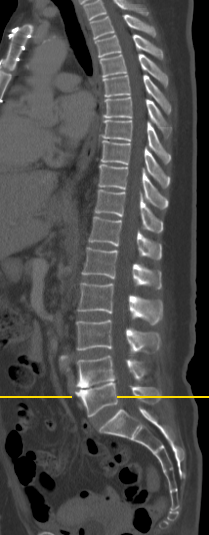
Sagittal CT along the spine; the yellow line, broken over the vertebra, marks the level of the next picture.
The line runs through the body of L5.
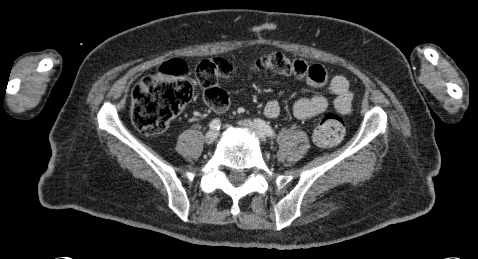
Axial CT, soft-tissue window.
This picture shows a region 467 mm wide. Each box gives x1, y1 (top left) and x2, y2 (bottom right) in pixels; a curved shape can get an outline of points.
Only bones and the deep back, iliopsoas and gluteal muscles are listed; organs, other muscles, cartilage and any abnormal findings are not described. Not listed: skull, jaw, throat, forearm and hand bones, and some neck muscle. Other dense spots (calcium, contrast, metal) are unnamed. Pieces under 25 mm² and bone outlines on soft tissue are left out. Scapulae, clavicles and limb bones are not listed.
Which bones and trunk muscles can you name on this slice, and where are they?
L5 vertebra at x1=203 y1=128 x2=271 y2=175 and outline 217,172 223,174 234,188 240,188 253,177 263,191 251,190 240,196 237,200 239,211 232,213 234,200 227,191 220,187 204,190 206,183 211,182. The left hip bone is at outline 375,106 385,112 384,131 317,176 303,192 299,215 290,224 277,228 275,206 298,184 301,172 317,168 345,151 360,133 366,112. Right hip bone: outline 107,102 116,108 122,127 155,159 173,169 187,196 187,221 169,207 166,186 146,160 110,131 100,127 98,112. The sacrum is at x1=277 y1=176 x2=291 y2=187 and x1=188 y1=172 x2=193 y2=179. Left deep back muscles at x1=241 y1=197 x2=271 y2=228. Right deep back muscles at x1=192 y1=192 x2=230 y2=222. The left gluteus maximus is at x1=306 y1=202 x2=336 y2=219. The left gluteus medius is at outline 374,139 380,140 380,151 367,178 341,185 311,204 306,202 309,189 320,177. The right gluteus medius is at outline 107,136 136,152 156,172 165,189 163,193 124,167 107,150 104,142. Left psoas: x1=277 y1=129 x2=307 y2=162. Left iliacus at x1=300 y1=149 x2=340 y2=170. The right psoas is at x1=177 y1=129 x2=203 y2=158.